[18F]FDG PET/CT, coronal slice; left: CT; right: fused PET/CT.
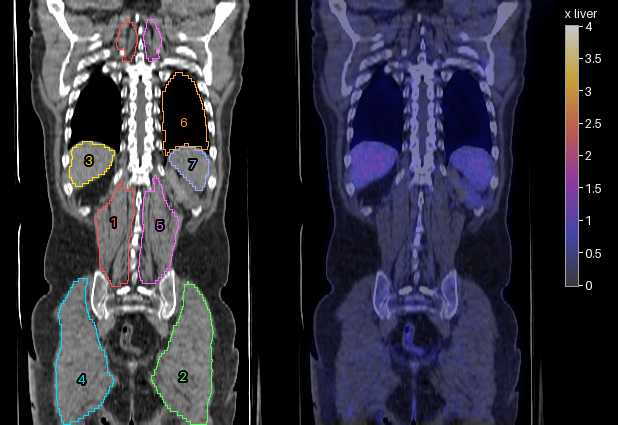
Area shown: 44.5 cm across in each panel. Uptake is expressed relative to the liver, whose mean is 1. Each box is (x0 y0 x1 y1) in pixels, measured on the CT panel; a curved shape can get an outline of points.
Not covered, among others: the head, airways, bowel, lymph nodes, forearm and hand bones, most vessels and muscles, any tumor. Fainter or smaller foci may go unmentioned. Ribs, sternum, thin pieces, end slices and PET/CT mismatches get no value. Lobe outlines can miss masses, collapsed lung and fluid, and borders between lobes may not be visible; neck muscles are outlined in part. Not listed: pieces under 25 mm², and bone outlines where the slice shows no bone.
The plane lies in the back part of the trunk.
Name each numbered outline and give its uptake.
1: right deep back muscles, mean uptake 0.3 times the liver's
2: left gluteus maximus, mean uptake 0.3 times the liver's
3: liver, here 1.0 times the whole liver's mean
4: right gluteus maximus, mean uptake 0.3 times the liver's
5: left deep back muscles, mean uptake 0.3 times the liver's
6: left lower lobe, mean uptake 0.3 times the liver's
7: spleen, mean uptake 0.8 times the liver's
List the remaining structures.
Right lower lobe: (69 69 119 149); mean uptake 0.3 times the liver's
Left ilium: (159 272 175 318); mean uptake 0.5 times the liver's
Right ilium: (91 272 107 315); mean uptake 0.6 times the liver's
Sacrum: (104 287 162 318) and (117 287 128 293) and (132 275 136 283); mean uptake 0.5 times the liver's
Left scapula: outline 219,3 233,3 233,8 208,41 207,46 212,52 210,53 210,83 206,83 203,77 203,69 207,65 208,56 203,41 180,40 180,34 184,34 185,37 186,34 207,34 214,24; mean uptake 0.4 times the liver's
Right scapula: outline 48,0 60,0 63,3 63,18 72,34 98,34 97,40 76,40 71,47 72,52 69,53 68,61 63,69 62,80 64,86 68,87 68,93 65,93 64,96 61,96 60,93 60,75 71,44 67,34 64,33 52,12 49,11; mean uptake 0.3 times the liver's
Vertebrae (parts of 16 levels): (135 16 138 21) and (138 25 141 33) and (138 41 142 49) and (119 50 123 55) and (135 53 143 65) and (118 59 161 77) and (123 75 137 86) and (143 75 157 86) and (129 87 136 99) and (145 87 151 99) and (130 103 135 118) and (146 103 150 115) and (128 119 135 140) and (146 119 153 140) and (127 137 135 158) and (144 137 153 155) and (128 156 152 183) and (127 181 130 186) and (148 181 150 190) and (136 191 140 208) and (134 216 140 230) and (132 234 137 246) and (131 250 134 255) and (131 262 134 268)
Right ribs: (97 44 100 46) and (91 47 94 49) and outline 105,50 108,50 106,58 97,58 96,61 90,61 89,65 84,65 83,68 79,68 78,71 80,62 84,62 85,59 89,59 90,56 96,56 97,53 104,53 and (103 62 116 71) and (113 72 121 80) and (75 75 87 83) and (121 87 126 96) and (69 91 79 102) and (122 103 128 111) and (66 109 72 121) and (122 119 127 127) and (65 128 70 140) and (120 141 124 149) and (62 156 67 168) and (114 169 120 180) and (64 184 71 196) and (80 206 88 215)
Left ribs: (177 47 195 58) and (164 59 201 74) and (159 72 169 80) and (198 84 207 96) and (154 87 159 96) and (204 103 212 115) and (153 103 158 111) and (155 119 159 130) and (208 122 213 133) and (156 141 161 149) and (210 147 216 158) and (159 166 163 174) and (209 178 215 190) and (192 206 199 215)